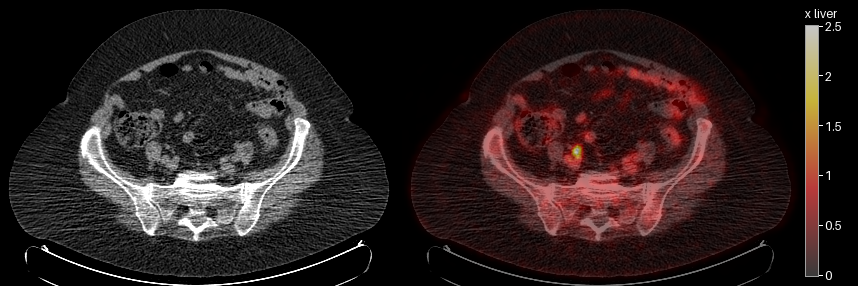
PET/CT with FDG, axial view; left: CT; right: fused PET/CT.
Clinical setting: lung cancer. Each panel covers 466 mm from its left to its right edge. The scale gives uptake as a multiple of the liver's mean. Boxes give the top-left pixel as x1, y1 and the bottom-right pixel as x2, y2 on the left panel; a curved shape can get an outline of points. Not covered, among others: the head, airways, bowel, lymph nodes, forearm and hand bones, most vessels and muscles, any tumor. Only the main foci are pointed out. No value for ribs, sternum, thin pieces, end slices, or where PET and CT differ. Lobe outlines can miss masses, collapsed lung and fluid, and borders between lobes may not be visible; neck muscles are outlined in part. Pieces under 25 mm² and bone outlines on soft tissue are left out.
Pelvic level.
Anatomy and uptake:
Right iliac artery: x1=162 y1=155 x2=168 y2=162
Left iliac vein: x1=221 y1=163 x2=236 y2=175
Right iliac vein: x1=166 y1=160 x2=176 y2=169
Left paraspinal muscles: x1=205 y1=230 x2=222 y2=238
Right paraspinal muscles: x1=164 y1=224 x2=190 y2=239; about 0.3 x liver
Left gluteus maximus: x1=260 y1=201 x2=295 y2=226; about 0.2 x liver
Right gluteus maximus: x1=116 y1=212 x2=136 y2=227
Left gluteus medius: outline 313,140 318,143 321,152 320,172 316,180 277,204 264,207 268,194 279,181 300,165; about 0.3 x liver
Right gluteus medius: outline 82,164 118,187 130,199 133,209 124,209 91,189 82,179; about 0.3 x liver
Left iliacus muscle: outline 291,138 292,146 284,166 264,179 254,179 252,177 254,173 278,160
Left psoas muscle: x1=233 y1=143 x2=253 y2=162; about 0.4 x liver
Right psoas muscle: x1=145 y1=142 x2=163 y2=163; about 0.4 x liver
Right iliacus muscle: x1=119 y1=171 x2=138 y2=181
Left iliac bone: outline 297,118 306,120 309,124 301,155 297,163 265,192 255,223 246,233 240,235 235,224 245,202 245,184 264,182 287,163 294,145; about 0.6 x liver
Right iliac bone: outline 94,126 99,128 102,154 110,168 130,183 139,186 150,184 149,201 159,216 152,235 143,229 130,196 84,157 81,142 85,133; about 0.6 x liver
Sacrum: x1=149 y1=175 x2=244 y2=240; about 0.6 x liver
There is increased uptake outside the named organs at x1=172 y1=147 x2=177 y2=154 (peak above the display maximum of 2.5 x liver).